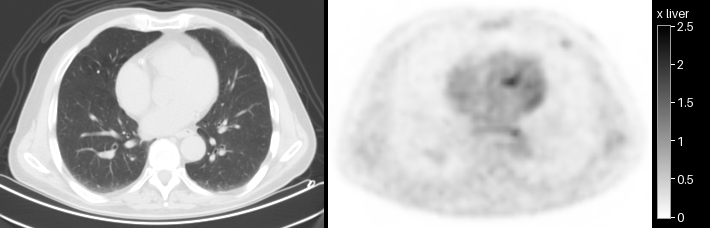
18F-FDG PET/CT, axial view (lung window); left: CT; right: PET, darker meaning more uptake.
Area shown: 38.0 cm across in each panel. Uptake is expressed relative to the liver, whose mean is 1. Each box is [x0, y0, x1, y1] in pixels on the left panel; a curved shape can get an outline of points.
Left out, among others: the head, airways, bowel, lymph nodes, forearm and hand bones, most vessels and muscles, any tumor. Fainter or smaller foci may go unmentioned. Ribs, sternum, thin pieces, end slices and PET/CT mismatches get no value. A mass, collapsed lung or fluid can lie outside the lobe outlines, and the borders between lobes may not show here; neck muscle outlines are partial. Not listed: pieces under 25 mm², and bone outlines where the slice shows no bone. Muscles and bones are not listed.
Chest.
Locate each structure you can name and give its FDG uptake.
Anatomy and uptake:
- Left lower lobe: [185, 87, 271, 191]; mean uptake 0.3 times the liver's
- Right lower lobe: [56, 82, 153, 194]; mean uptake 0.3 times the liver's
- Right middle lobe: [58, 27, 161, 95]; mean uptake 0.1 times the liver's
- Left upper lobe: [185, 28, 265, 114]; mean uptake 0.2 times the liver's
- Myocardium: [172, 56, 218, 110]; mean uptake 1.1 times the liver's
- Left atrium: [142, 97, 194, 133]; mean uptake 0.8 times the liver's
- Right atrium: [115, 61, 150, 114]; mean uptake 0.8 times the liver's
- Left ventricle: [169, 69, 207, 106]; mean uptake 0.9 times the liver's
- Right ventricle: [148, 43, 192, 76]; mean uptake 0.6 times the liver's
- Aorta: [180, 136, 205, 160] and [154, 83, 161, 93]; mean uptake 0.8 times the liver's